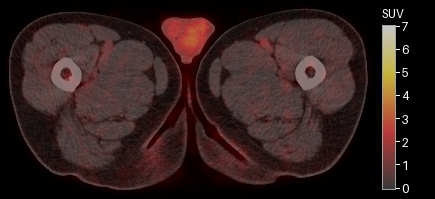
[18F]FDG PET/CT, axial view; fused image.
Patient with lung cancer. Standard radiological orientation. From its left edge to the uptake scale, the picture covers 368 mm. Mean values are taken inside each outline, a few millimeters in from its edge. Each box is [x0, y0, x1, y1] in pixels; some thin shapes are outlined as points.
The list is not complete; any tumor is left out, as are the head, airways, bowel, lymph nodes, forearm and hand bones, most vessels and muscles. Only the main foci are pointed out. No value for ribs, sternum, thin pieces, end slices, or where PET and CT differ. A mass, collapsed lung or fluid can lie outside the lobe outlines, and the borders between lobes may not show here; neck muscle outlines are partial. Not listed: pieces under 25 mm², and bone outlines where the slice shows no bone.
Upper thighs.
[{"structure": "left gluteus maximus", "location": "[274, 123, 316, 155]", "uptake": "mean SUV 0.5"}, {"structure": "right gluteus maximus", "location": "[63, 126, 110, 162]", "uptake": "mean SUV 0.4"}, {"structure": "left femur", "location": "[295, 56, 325, 89]", "uptake": "mean SUV 0.5"}, {"structure": "right femur", "location": "[51, 58, 81, 91]", "uptake": "mean SUV 0.7"}]